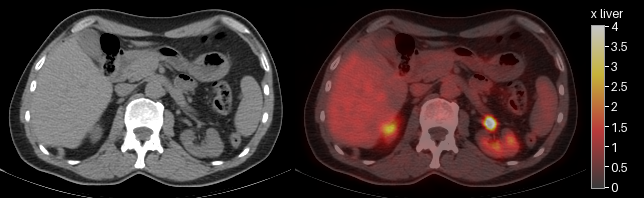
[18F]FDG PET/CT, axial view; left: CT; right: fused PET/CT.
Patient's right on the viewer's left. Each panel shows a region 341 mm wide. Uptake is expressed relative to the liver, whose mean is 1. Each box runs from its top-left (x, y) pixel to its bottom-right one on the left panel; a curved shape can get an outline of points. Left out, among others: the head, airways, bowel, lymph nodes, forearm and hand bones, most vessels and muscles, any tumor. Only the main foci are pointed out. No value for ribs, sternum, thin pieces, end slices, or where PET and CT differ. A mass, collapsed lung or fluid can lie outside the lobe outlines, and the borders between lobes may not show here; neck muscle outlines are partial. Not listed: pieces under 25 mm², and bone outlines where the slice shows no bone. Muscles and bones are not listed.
The slice passes through the abdomen.
Anatomy and uptake:
- Gallbladder: (77, 29) to (100, 59); mean uptake 0.6 times the liver's
- Left kidney: (181, 128) to (223, 156); mean uptake 1.3 times the liver's
- Right kidney: (91, 126) to (100, 141)
- Liver: (31, 35) to (112, 147) and (135, 42) to (148, 45); mean uptake on this slice 1.0 times the whole liver's mean
- Pancreas: (124, 55) to (158, 81); mean uptake 0.6 times the liver's
- Spleen: (235, 75) to (262, 136); mean uptake 0.6 times the liver's
- Stomach: (132, 46) to (228, 81); mean uptake 0.4 times the liver's
- Aorta: (145, 80) to (163, 97); mean uptake 0.8 times the liver's
- Inferior vena cava: (115, 83) to (132, 95)
Increased uptake in or close to the left kidney lies at (189, 116) to (201, 130); peak above 4 times the liver's mean, the top of the scale. Increased uptake in or close to the right kidney lies at (88, 123) to (100, 134); peak uptake 3.1 times the liver's mean.